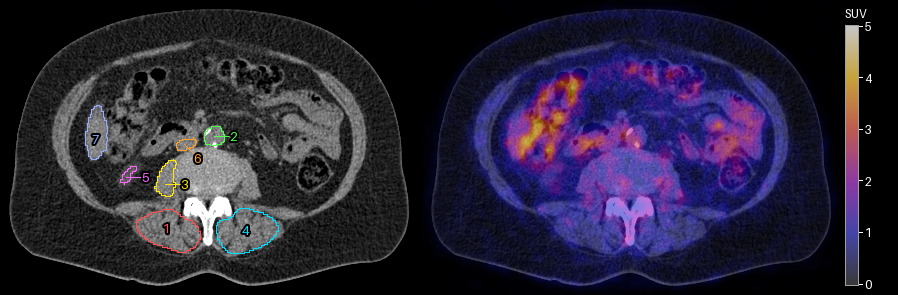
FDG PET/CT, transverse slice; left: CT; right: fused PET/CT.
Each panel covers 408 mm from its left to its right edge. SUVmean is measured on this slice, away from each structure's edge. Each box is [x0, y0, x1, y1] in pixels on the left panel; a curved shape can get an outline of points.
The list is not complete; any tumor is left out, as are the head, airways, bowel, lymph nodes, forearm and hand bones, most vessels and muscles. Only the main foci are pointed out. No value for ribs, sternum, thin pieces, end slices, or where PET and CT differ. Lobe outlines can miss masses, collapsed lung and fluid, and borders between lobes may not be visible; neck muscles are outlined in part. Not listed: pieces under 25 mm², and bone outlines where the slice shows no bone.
Abdomen.
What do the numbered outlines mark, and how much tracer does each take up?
1: right deep back muscles, SUVmean about 0.9
2: aorta, SUVmean about 2.0
3: right psoas, SUVmean about 1.5
4: left deep back muscles, SUVmean about 0.9
5: right kidney
6: inferior vena cava
7: liver, SUVmean about 2.0 outside the focus
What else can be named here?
Left psoas: [241, 160, 258, 198]; SUVmean about 1.6
Vertebrae (parts of two levels): [184, 197, 196, 215] and [216, 197, 230, 215] and [191, 202, 223, 244]; SUVmean about 1.4
A focus of increased uptake lies over the liver, at [102, 138, 108, 143]; peak SUV 4.2 in this picture.